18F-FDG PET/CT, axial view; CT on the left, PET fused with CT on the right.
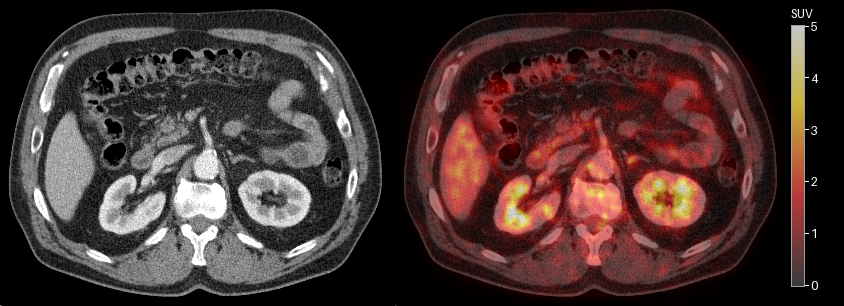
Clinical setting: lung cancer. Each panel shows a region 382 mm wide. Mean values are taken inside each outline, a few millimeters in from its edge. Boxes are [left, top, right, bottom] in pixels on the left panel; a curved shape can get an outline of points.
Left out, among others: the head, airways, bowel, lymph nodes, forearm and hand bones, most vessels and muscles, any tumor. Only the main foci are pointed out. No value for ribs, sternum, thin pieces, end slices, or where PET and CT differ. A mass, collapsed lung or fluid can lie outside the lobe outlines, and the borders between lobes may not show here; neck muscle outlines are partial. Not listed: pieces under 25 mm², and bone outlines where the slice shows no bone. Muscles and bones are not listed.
Abdominal level.
On this slice:
- Left adrenal gland: [230, 154, 252, 163]
- Left kidney: [238, 170, 311, 226]; SUVmean 2.7, above the liver
- Right kidney: [99, 174, 164, 234]; SUVmean 2.8, above the liver
- Liver: [44, 113, 94, 220]; SUVmean 2.0
- Pancreas: [152, 116, 188, 146]; SUVmean 1.4, below the liver
- Aorta: [193, 151, 217, 178]; SUVmean 1.7, similar to the liver
- Inferior vena cava: [158, 145, 183, 164]; SUVmean 1.0, below the liver
On PET there is increased uptake at [261, 181, 265, 188], [280, 201, 290, 212] and [282, 182, 293, 194], in or next to the left kidney (brightest of these: peak above SUV 5, the top of the scale). Increased uptake in or close to the right kidney lies at [112, 205, 130, 224] and [122, 185, 128, 193]; highest among them: peak above SUV 5, the top of the scale.